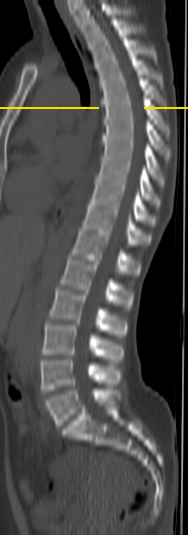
Sagittal CT along the spine; the yellow line, broken over the vertebra, marks the level of the next picture.
The line runs through the body of T6.
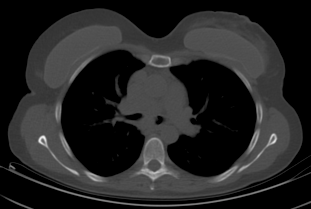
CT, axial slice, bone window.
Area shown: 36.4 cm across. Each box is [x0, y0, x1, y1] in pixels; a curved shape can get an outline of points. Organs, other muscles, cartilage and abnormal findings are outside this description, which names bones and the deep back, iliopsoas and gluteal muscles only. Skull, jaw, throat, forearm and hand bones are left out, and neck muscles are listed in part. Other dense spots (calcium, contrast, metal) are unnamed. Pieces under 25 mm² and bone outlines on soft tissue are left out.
On this slice:
T6 vertebra: outline 151,138 160,140 164,152 163,163 167,168 176,171 178,177 164,173 153,180 143,173 130,175 143,167 144,146
Left 3rd rib: [235, 70, 251, 90]
Left 4th rib: [256, 104, 261, 122]
Left 5th rib: [247, 131, 258, 154]
Left 6th rib: [211, 167, 236, 182]
Right 3rd rib: [69, 59, 90, 83]
Right 4th rib: [56, 104, 60, 122]
Right 5th rib: [60, 135, 72, 157]
Right 6th rib: [85, 171, 104, 181]
Sternum: [148, 55, 172, 67]
Left scapula: [237, 133, 276, 172]
Right scapula: [38, 135, 78, 174]
Left deep back muscles: [157, 177, 185, 189]
Right deep back muscles: [124, 176, 148, 188]